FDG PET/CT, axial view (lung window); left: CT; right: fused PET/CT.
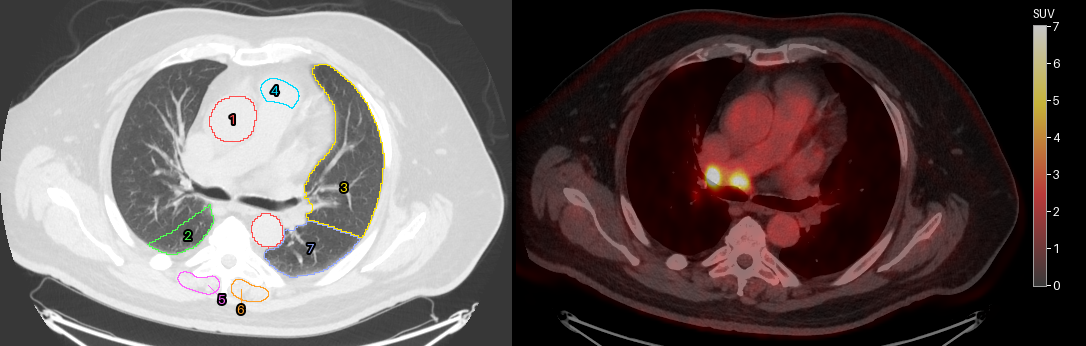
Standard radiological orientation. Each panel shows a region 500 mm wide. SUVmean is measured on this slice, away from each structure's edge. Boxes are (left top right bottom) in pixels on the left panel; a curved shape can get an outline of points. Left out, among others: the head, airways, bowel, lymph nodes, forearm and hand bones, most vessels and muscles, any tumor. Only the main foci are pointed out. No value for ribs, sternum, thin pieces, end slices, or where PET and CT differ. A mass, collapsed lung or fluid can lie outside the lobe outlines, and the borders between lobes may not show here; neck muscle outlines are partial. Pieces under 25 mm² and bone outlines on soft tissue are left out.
Thoracic level.
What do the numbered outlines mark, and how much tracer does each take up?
1: aorta, SUVmean 1.9
2: right lower lobe, SUVmean 0.6
3: left upper lobe, SUVmean 0.6
4: right ventricular outflow tract at its junction with the pulmonary artery, SUVmean 1.1
5: right deep back muscles, SUVmean 0.7
6: left deep back muscles, SUVmean 0.8
7: left lower lobe, SUVmean 0.6
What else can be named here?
Right upper lobe: (111 59 227 243); SUVmean 0.5
Pulmonary artery: (209 102 291 178) and (294 213 301 221); SUVmean 1.9
Left scapula: outline 423,213 424,220 414,235 402,240 382,261 369,269 363,269 381,256 400,232; SUVmean 1.0
Right scapula: outline 50,188 61,190 69,196 85,229 98,242 107,245 122,263 117,264 88,237 76,214 50,197; SUVmean 0.6
Sternum: (235 45 273 65)
Vertebrae (parts of two levels): (213 217 247 245) and outline 224,246 240,249 244,263 256,272 261,282 257,284 241,275 224,277 216,272 195,275 198,268 212,260 218,247 and (222 277 229 293); SUVmean 1.1
Right ribs: (154 50 187 70) and outline 106,199 119,215 132,245 128,244 114,227 106,207 and (186 244 213 265) and (152 256 171 268)
Left ribs: outline 362,89 384,117 391,151 388,167 385,164 380,132 and outline 372,237 363,255 345,273 329,283 316,284 and outline 248,249 251,249 277,275 280,285 268,285 259,272 249,264 245,256
A focus of increased uptake lies in the chest, right of the midline, next to the pulmonary artery, at (188 163 234 191); peak above SUV 7, the top of the scale.